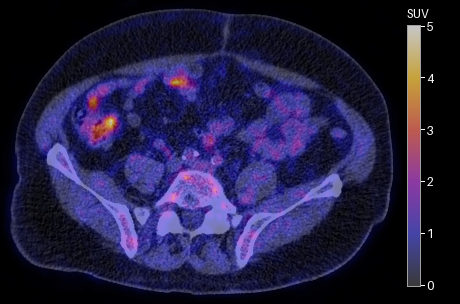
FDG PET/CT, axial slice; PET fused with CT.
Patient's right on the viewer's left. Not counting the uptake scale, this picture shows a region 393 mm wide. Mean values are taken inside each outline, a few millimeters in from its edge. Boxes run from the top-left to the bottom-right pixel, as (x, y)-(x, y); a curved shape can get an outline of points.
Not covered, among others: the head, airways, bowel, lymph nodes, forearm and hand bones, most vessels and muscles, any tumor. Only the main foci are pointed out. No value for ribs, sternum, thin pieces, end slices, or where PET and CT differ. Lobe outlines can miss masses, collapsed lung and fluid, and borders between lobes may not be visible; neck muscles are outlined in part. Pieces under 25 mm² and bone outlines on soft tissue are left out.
Pelvis.
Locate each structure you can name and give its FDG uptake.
Left common iliac artery: (210, 154)-(223, 165). The right common iliac artery is at (181, 147)-(197, 160). The left iliac vein is at (187, 160)-(215, 173). Right common iliac vein at (166, 157)-(182, 173). The left deep back muscles are at (195, 238)-(232, 273), SUVmean about 0.8. The right deep back muscles are at (141, 232)-(183, 268), SUVmean about 0.8. Left gluteus medius, (256, 197)-(332, 251), SUVmean about 0.8. The right gluteus medius is at outline (53, 169) (111, 215) (118, 231) (115, 239) (104, 236) (67, 213) (50, 182) (50, 170), SUVmean about 0.8. Left iliopsoas (235, 163)-(315, 211): SUVmean about 1.0. Right psoas (126, 155)-(162, 189): SUVmean about 1.0. The right iliacus is at (76, 164)-(125, 200), SUVmean about 0.9. Left ilium, outline (330, 174) (339, 175) (340, 193) (301, 203) (270, 220) (258, 232) (252, 243) (252, 253) (245, 265) (239, 268) (236, 265) (236, 243) (250, 218) (255, 214) (272, 214) (285, 209) (319, 186), SUVmean about 1.1. The right ilium is at outline (56, 143) (65, 147) (69, 162) (82, 180) (107, 200) (125, 204) (137, 237) (134, 256) (127, 256) (121, 245) (121, 231) (112, 212) (88, 189) (49, 163) (47, 154), SUVmean about 1.3. Sacrum at (135, 207)-(149, 223) and (232, 215)-(242, 226). Vertebra (156, 170)-(234, 237) and (159, 215)-(180, 234): SUVmean about 1.4.
There is increased uptake outside the named organs at (108, 119)-(112, 125) (peak SUV 4.6 in this picture).